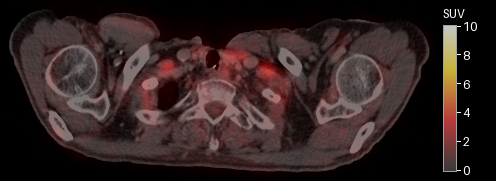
PET/CT with FDG, axial slice; PET fused with CT.
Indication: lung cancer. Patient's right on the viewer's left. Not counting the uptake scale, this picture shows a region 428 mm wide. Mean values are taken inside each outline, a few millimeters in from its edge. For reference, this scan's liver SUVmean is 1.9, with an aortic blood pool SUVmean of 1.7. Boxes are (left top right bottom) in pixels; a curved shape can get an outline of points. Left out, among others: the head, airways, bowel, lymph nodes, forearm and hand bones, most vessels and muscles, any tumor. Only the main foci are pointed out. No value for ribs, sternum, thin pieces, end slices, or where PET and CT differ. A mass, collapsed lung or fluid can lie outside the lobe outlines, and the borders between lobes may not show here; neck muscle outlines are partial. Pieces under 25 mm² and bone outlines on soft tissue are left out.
The slice passes through the thoracic inlet.
Right upper lobe at (160 86 174 108). Left thyroid lobe: (220 51 236 65). The right thyroid lobe is at (199 49 205 61). The left deep back muscles are at (220 125 250 150), SUVmean about 0.8. Right deep back muscles (175 121 207 145): SUVmean about 0.8. Left clavicle, (278 48 301 76), SUVmean about 0.4. Right clavicle, (123 45 149 89), SUVmean about 0.4. The left humerus is at (336 54 383 106), SUVmean about 0.3. Right humerus, (46 45 97 99), SUVmean about 0.3. Left scapula (316 97 362 123) and (350 122 374 152): SUVmean about 0.6. Right scapula (65 92 108 119) and (49 111 71 140): SUVmean about 0.4. The vertebrae (parts of two levels) are at (197 78 234 100) and outline 200,98 207,100 202,104 202,108 212,121 217,120 231,104 245,114 251,123 251,127 240,127 230,114 223,114 216,122 212,122 205,116 192,117 182,122 178,120 178,117 186,109 194,106 and (209 135 217 148), SUVmean about 0.9. Right ribs at (143 78 157 88) and (175 95 193 107) and (137 111 163 124). Left ribs at (262 89 279 101) and (245 104 273 128).
A focus of increased uptake lies in the lower neck or upper chest, left of the midline, at (260 64 275 76); peak SUV 3.8 in this picture. A focus of increased uptake lies in the lower neck or upper chest, right of the midline, at (163 63 172 72); peak SUV 3.4 in this picture. Focal uptake at the edge of the left thyroid lobe, at (227 53 245 59): peak SUV 3.0 in this picture.